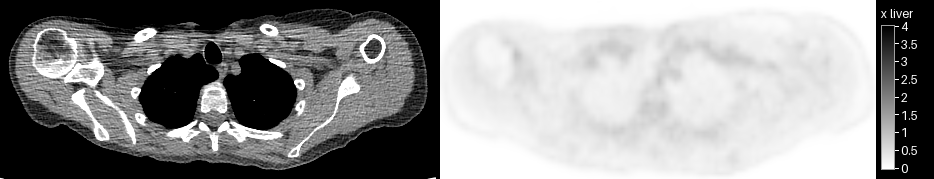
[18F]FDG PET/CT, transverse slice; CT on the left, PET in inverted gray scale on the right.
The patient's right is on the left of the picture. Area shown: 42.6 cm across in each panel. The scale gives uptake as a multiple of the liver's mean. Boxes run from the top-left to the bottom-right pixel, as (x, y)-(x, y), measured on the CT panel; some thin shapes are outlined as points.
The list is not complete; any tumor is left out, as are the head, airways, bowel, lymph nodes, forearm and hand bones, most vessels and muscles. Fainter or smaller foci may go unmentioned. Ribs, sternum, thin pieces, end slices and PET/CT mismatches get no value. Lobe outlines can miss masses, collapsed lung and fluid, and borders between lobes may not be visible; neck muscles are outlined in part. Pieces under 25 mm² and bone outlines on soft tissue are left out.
Level of the thoracic inlet.
Left upper lobe, (227, 56)-(292, 127), mean uptake 0.3 times the liver's. Right upper lobe (143, 54)-(215, 125): mean uptake 0.2 times the liver's. The left deep back muscles are at (220, 135)-(237, 149). Right deep back muscles, (188, 133)-(210, 151), mean uptake 0.4 times the liver's. Left clavicle: (260, 24)-(278, 35). Right clavicle: (134, 28)-(155, 42). Left humerus, (360, 34)-(385, 63), mean uptake 0.3 times the liver's. Right humerus, (33, 28)-(77, 77), mean uptake 0.2 times the liver's. The left scapula is at outline (350, 75) (359, 85) (358, 90) (343, 97) (332, 118) (313, 132) (297, 155) (291, 156) (290, 151) (331, 116) (339, 86), mean uptake 0.5 times the liver's. Right scapula, outline (94, 57) (103, 71) (93, 88) (128, 117) (134, 141) (114, 107) (90, 92) (87, 94) (93, 116) (109, 134) (107, 139) (100, 139) (90, 117) (71, 99) (85, 84) (65, 82) (63, 76) (76, 63) (82, 65), mean uptake 0.5 times the liver's. Vertebrae (parts of three levels) (205, 83)-(224, 92) and (201, 93)-(227, 112) and (218, 121)-(244, 140) and (200, 123)-(208, 129) and (183, 130)-(199, 142) and (211, 135)-(217, 149): mean uptake 0.7 times the liver's. Right ribs at (148, 64)-(160, 72) and (132, 87)-(139, 97) and (135, 113)-(145, 125) and (167, 121)-(196, 136). Left ribs: (269, 58)-(285, 66) and (294, 80)-(304, 89) and (295, 101)-(304, 114) and outline (231, 121) (244, 128) (277, 132) (280, 133) (280, 136) (261, 139) (244, 135) (231, 124).